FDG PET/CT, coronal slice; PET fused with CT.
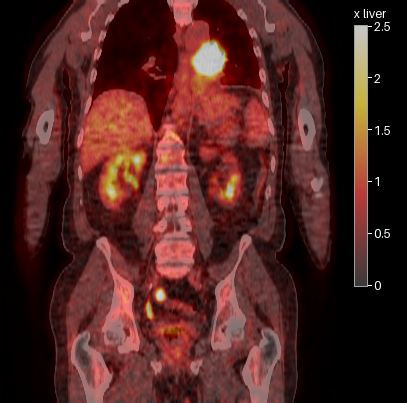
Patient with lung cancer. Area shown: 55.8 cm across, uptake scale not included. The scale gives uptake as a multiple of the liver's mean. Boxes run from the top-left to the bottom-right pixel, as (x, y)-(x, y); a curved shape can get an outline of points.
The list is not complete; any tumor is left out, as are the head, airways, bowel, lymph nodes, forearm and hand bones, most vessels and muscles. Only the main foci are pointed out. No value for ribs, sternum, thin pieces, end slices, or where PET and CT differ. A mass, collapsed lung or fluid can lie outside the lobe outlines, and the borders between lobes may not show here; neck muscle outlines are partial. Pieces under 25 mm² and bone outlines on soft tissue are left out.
The plane lies in the middle of the trunk.
[{"structure": "right adrenal gland", "location": "(146, 141)-(149, 143)"}, {"structure": "left kidney", "location": "(212, 153)-(239, 208) and (199, 150)-(217, 161)", "uptake": "mean uptake 1.1 times the liver's"}, {"structure": "right kidney", "location": "(99, 150)-(146, 208)", "uptake": "mean uptake 1.5 times the liver's"}, {"structure": "liver", "location": "(82, 91)-(152, 171)", "uptake": "mean uptake on this slice 1.0 times the whole liver's mean"}, {"structure": "right lower lobe", "location": "outline (169, 41) (172, 41) (173, 46) (176, 47) (176, 52) (171, 49) (170, 55) (166, 59) (168, 71) (164, 71) (162, 74) (160, 66) (163, 59) (160, 55) (157, 55) (156, 58) (154, 52) (149, 52) (148, 58) (142, 62) (141, 68) (137, 72) (138, 80) (141, 81) (141, 90) (136, 90) (130, 80) (127, 81) (125, 86) (106, 86) (105, 90) (95, 90) (94, 84) (98, 69) (99, 72) (106, 72) (107, 69) (116, 69) (126, 59) (132, 59) (133, 56) (138, 56) (139, 53) (146, 53) (147, 50) (159, 47) (160, 44) (168, 44) and (144, 78)-(164, 108) and (155, 109)-(161, 124) and (173, 56)-(176, 68)", "uptake": "mean uptake 0.3 times the liver's"}, {"structure": "right middle lobe", "location": "(98, 59)-(125, 71)"}, {"structure": "left upper lobe", "location": "outline (199, 0) (223, 0) (224, 3) (228, 3) (234, 9) (242, 24) (245, 25) (249, 34) (248, 43) (253, 50) (252, 68) (258, 69) (253, 80) (247, 77) (244, 81) (247, 86) (239, 86) (238, 81) (241, 80) (243, 69) (241, 65) (235, 65) (235, 62) (230, 58) (230, 50) (221, 40) (224, 31) (220, 30) (219, 33) (214, 33) (211, 22) (207, 18) (199, 18) (197, 12) (194, 11) (196, 6) (199, 5)", "uptake": "mean uptake 0.3 times the liver's"}, {"structure": "right upper lobe", "location": "(100, 0)-(171, 61)", "uptake": "mean uptake 0.2 times the liver's"}, {"structure": "pancreas", "location": "(217, 134)-(236, 146)"}, {"structure": "spleen", "location": "(243, 100)-(268, 146)", "uptake": "mean uptake 0.8 times the liver's"}, {"structure": "stomach", "location": "(197, 94)-(238, 127)", "uptake": "mean uptake 0.9 times the liver's"}, {"structure": "aorta", "location": "(184, 22)-(209, 55) and (172, 87)-(191, 124)", "uptake": "mean uptake 0.8 times the liver's"}, {"structure": "left iliac vein", "location": "(190, 272)-(198, 280)"}, {"structure": "pulmonary artery", "location": "(207, 47)-(213, 52)"}, {"structure": "left gluteus medius", "location": "(241, 247)-(278, 327)", "uptake": "mean uptake 0.3 times the liver's"}, {"structure": "right gluteus medius", "location": "(70, 247)-(104, 336)", "uptake": "mean uptake 0.4 times the liver's"}, {"structure": "left gluteus minimus", "location": "outline (237, 275) (241, 275) (250, 308) (258, 322) (257, 327) (252, 327) (244, 315) (236, 296) (235, 278)", "uptake": "mean uptake 0.3 times the liver's"}, {"structure": "right gluteus minimus", "location": "(89, 278)-(112, 330)", "uptake": "mean uptake 0.4 times the liver's"}, {"structure": "left psoas", "location": "(188, 169)-(210, 252)", "uptake": "mean uptake 0.4 times the liver's"}, {"structure": "left iliacus", "location": "(214, 253)-(236, 280)", "uptake": "mean uptake 0.3 times the liver's"}, {"structure": "right psoas", "location": "(135, 172)-(153, 243)", "uptake": "mean uptake 0.5 times the liver's"}, {"structure": "right iliacus", "location": "(112, 253)-(134, 280)", "uptake": "mean uptake 0.5 times the liver's"}, {"structure": "left ilium and acetabulum", "location": "outline (243, 234) (248, 234) (250, 243) (245, 252) (242, 253) (234, 272) (234, 293) (239, 311) (242, 312) (245, 321) (242, 330) (230, 331) (233, 341) (231, 346) (228, 346) (227, 349) (213, 349) (211, 337) (216, 318) (216, 287) (220, 281) (223, 281) (230, 274) (236, 265)", "uptake": "mean uptake 0.5 times the liver's"}, {"structure": "left inferior pubic (ischiopubic) ramus", "location": "(190, 359)-(201, 374)"}, {"structure": "right ilium and acetabulum", "location": "outline (99, 237) (105, 237) (107, 241) (110, 258) (116, 274) (128, 281) (132, 287) (131, 311) (135, 330) (138, 334) (138, 349) (129, 349) (128, 352) (120, 349) (124, 337) (119, 330) (104, 330) (106, 316) (109, 315) (114, 293) (114, 278) (106, 256) (96, 246) (96, 241) (99, 240)", "uptake": "mean uptake 0.8 times the liver's"}, {"structure": "right inferior pubic (ischiopubic) ramus", "location": "(151, 362)-(160, 374)"}, {"structure": "sacrum", "location": "(158, 266)-(188, 277)", "uptake": "mean uptake 0.9 times the liver's"}, {"structure": "left femur", "location": "(243, 328)-(281, 402) and (226, 325)-(244, 343)", "uptake": "mean uptake 0.3 times the liver's"}, {"structure": "right femur", "location": "(71, 331)-(110, 402) and (103, 325)-(124, 346)", "uptake": "mean uptake 0.4 times the liver's"}, {"structure": "left humerus", "location": "(298, 109)-(314, 149) and (312, 178)-(322, 190)", "uptake": "mean uptake 0.2 times the liver's"}, {"structure": "right humerus", "location": "(37, 109)-(53, 143)", "uptake": "mean uptake 0.2 times the liver's"}, {"structure": "left scapula", "location": "(257, 0)-(273, 30)"}, {"structure": "right scapula", "location": "outline (95, 0) (106, 0) (106, 2) (102, 2) (101, 5) (98, 6) (97, 11) (94, 12) (94, 15) (91, 16) (89, 22) (90, 30) (91, 31) (89, 37) (89, 40) (81, 40) (81, 34) (83, 34) (84, 31) (85, 34) (86, 31) (89, 30) (89, 16) (90, 15) (90, 12) (93, 12) (97, 5) (97, 3) (95, 2)"}, {"structure": "vertebrae (parts of 8 levels)", "location": "(173, 0)-(191, 21) and (177, 19)-(186, 24) and (158, 125)-(181, 146) and (155, 150)-(186, 168) and (155, 172)-(187, 193) and (158, 197)-(187, 215) and (166, 212)-(168, 215) and (154, 219)-(166, 230) and (165, 219)-(190, 236) and (155, 241)-(193, 261)", "uptake": "mean uptake 0.9 times the liver's"}, {"structure": "right ribs", "location": "(118, 0)-(128, 5) and (167, 0)-(171, 5) and (105, 16)-(112, 24) and (99, 31)-(105, 43) and (95, 50)-(100, 58) and (91, 69)-(95, 83) and (85, 97)-(90, 115) and (78, 131)-(82, 146) and (78, 166)-(81, 180)"}, {"structure": "left ribs", "location": "(194, 0)-(196, 5) and (238, 9)-(246, 21) and (249, 28)-(256, 36) and (254, 47)-(260, 55) and (260, 69)-(264, 83) and (262, 91)-(267, 105) and (268, 119)-(273, 136) and (271, 156)-(274, 171) and (265, 187)-(270, 199)"}]
On PET there is increased uptake at (226, 184)-(232, 196), in or next to the left kidney (peak above 2.5 times the liver's mean, the top of the scale). On PET there is increased uptake at (108, 187)-(113, 196), (127, 175)-(135, 186) and (134, 156)-(139, 165), in or next to the right kidney (highest among them: peak above 2.5 times the liver's mean, the top of the scale).
Increased uptake in the chest, left of the midline, next to the aorta covers (191, 41)-(226, 83) (peak above 2.5 times the liver's mean, the top of the scale).
Further areas of uptake in the abdomen or pelvis: (157, 291)-(163, 299) and (147, 303)-(150, 318); brightest of these: peak above 2.5 times the liver's mean, the top of the scale.